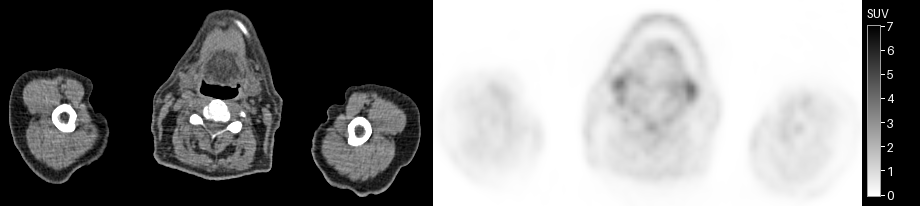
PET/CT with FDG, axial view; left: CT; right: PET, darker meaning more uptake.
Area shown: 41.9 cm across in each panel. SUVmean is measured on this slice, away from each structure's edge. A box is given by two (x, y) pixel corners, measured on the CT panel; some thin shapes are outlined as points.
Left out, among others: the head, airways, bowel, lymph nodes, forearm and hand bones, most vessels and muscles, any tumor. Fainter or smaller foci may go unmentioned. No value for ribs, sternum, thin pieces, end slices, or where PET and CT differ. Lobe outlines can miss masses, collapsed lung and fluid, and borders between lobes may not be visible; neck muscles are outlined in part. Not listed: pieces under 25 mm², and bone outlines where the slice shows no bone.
Level of the middle cervical spine.
The left humerus is at (348, 116)-(371, 145), SUVmean 1.1. Right humerus (52, 104)-(75, 131): SUVmean 0.9. The cervical vertebrae (parts of two levels) are at (209, 100)-(228, 119) and (204, 108)-(208, 117) and (191, 114)-(200, 124) and (227, 121)-(240, 128) and (229, 128)-(240, 131).
A focus of increased uptake lies in the middle of the neck, far left of the midline, at (253, 83)-(260, 94); peak SUV 3.9 in this picture. A focus of increased uptake lies in the middle of the neck, right of the midline, in front of the spine, at (184, 80)-(190, 87); peak SUV 3.7 in this picture.